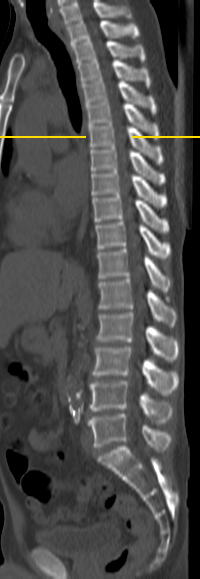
The yellow line on this side view shows where the following axial slice lies.
The slice is at T7.
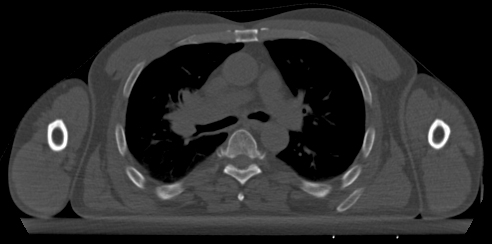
Axial CT, bone window.
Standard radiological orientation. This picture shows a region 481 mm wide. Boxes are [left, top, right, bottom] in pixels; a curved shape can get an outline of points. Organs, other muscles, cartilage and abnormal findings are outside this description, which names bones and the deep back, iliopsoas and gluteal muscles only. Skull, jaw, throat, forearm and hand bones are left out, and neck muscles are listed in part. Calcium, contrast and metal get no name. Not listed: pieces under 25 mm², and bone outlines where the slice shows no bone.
The part of T6 is at [239, 193, 242, 199]. The T7 vertebra is at [225, 129, 258, 158] and [223, 165, 261, 182]. The left 3rd rib is at [302, 31, 316, 39]. The left 4th rib is at [354, 66, 371, 104]. Left 5th rib: [362, 129, 373, 158]. Left 6th rib: [342, 166, 359, 187]. Left 7th rib at [302, 180, 330, 196]. Right 3rd rib: [177, 36, 196, 44]. Right 4th rib: [123, 63, 142, 96]. The right 5th rib is at [115, 126, 125, 155]. The right 6th rib is at [126, 166, 144, 187]. The right 7th rib is at [157, 181, 182, 198]. Sternum at [232, 29, 261, 41]. The left humerus is at [428, 118, 450, 150]. Right humerus: [47, 118, 67, 152]. Left scapula: [337, 188, 362, 210]. Left deep back muscles at [248, 177, 288, 202]. Right deep back muscles: [195, 177, 236, 202].